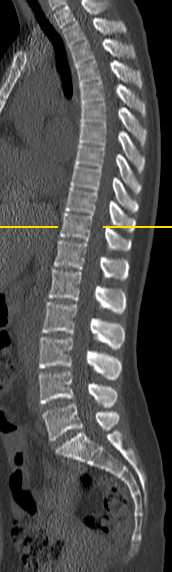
The yellow line on this side view shows where the following axial slice lies.
The line runs through the body of T11.
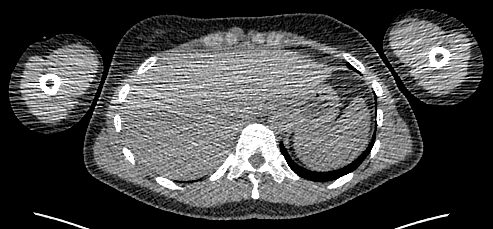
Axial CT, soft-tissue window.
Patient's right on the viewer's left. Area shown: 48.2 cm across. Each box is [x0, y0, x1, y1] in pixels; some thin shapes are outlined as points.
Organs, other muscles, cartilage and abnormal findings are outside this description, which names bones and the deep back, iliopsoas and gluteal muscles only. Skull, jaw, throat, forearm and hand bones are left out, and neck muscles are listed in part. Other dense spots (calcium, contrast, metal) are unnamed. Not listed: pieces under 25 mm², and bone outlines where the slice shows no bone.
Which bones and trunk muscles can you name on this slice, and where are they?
Anatomy:
- Part of T10: [249, 174, 257, 198]
- T11: [227, 125, 283, 181]
- Left rib 6: [344, 54, 363, 70]
- Left rib 7: [374, 82, 382, 95]
- Left rib 8: [377, 109, 382, 125]
- Left rib 9: [371, 142, 379, 158]
- Left rib 10: [327, 174, 351, 188]
- Left rib 11: [278, 156, 298, 179]
- Right rib 6: [138, 59, 154, 73]
- Right rib 7: [120, 85, 128, 101]
- Right rib 8: [115, 116, 120, 131]
- Right rib 9: [123, 148, 134, 164]
- Right rib 10: [157, 177, 182, 188]
- Right rib 11: [210, 155, 234, 180]
- Left humerus: [429, 47, 449, 67]
- Right humerus: [39, 74, 60, 94]
- Left paraspinal muscles: [260, 180, 317, 202]
- Right paraspinal muscles: [194, 177, 249, 202]